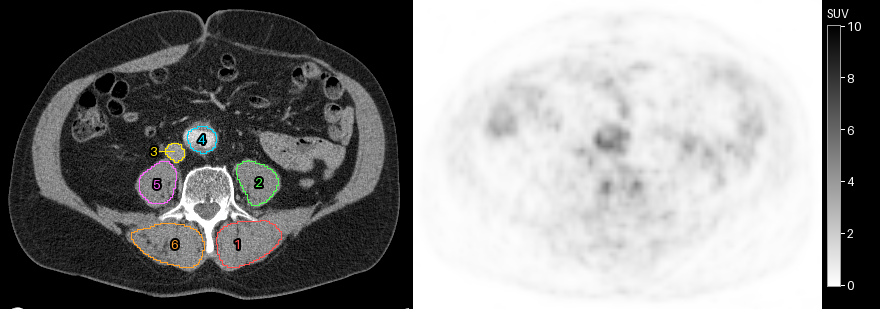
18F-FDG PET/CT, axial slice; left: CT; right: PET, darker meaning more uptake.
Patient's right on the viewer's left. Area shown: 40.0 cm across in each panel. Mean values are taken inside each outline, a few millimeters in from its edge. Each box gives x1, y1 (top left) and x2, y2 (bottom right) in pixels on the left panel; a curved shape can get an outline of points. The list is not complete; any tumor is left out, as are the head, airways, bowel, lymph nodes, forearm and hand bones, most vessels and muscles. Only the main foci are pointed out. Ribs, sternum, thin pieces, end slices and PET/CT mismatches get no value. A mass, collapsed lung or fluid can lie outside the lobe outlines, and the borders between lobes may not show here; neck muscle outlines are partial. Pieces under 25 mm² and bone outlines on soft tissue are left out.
The slice passes through the abdomen.
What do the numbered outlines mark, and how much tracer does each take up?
1: left paraspinal muscles, mean SUV 1.0
2: left psoas muscle, mean SUV 1.0
3: IVC, mean SUV 2.3
4: aorta
5: right psoas muscle, mean SUV 1.1
6: right paraspinal muscles, mean SUV 1.0
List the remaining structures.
Vertebra: outline 205,166 226,169 232,180 233,200 255,220 239,214 233,219 230,213 217,220 210,231 212,251 207,251 205,229 195,219 187,219 184,214 178,219 175,216 160,219 179,205 187,175; mean SUV 2.5
There is a focus of increased uptake at the edge of the aorta (SUV up to 5.9 here), at x1=183 y1=136 x2=201 y2=148.